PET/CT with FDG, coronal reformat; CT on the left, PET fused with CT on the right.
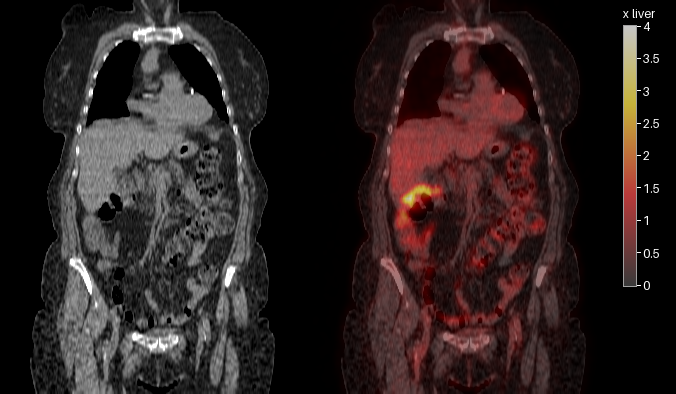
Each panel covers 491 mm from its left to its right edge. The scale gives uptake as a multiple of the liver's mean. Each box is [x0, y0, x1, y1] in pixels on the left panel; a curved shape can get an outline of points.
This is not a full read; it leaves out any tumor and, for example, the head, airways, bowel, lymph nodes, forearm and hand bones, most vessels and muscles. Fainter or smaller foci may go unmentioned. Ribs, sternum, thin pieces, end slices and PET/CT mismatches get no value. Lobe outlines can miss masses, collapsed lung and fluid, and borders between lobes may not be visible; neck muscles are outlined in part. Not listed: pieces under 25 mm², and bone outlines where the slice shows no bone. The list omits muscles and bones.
The plane lies in the middle of the trunk.
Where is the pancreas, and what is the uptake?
Outline 160,163 179,163 183,180 177,180 171,169 166,168 161,174 154,175 154,180 157,184 156,190 151,196 147,196 145,191 147,190 149,172 153,172; mean uptake 0.4 times the liver's.
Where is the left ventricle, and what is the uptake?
At [183, 100, 206, 121]; mean uptake 0.8 times the liver's.
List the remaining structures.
Myocardium: [175, 94, 212, 127]
Right upper lobe: [94, 44, 138, 93]; mean uptake 0.2 times the liver's
Right external iliac or femoral artery: [110, 306, 115, 318]
Liver: [77, 119, 182, 212]; mean uptake on this slice 0.9 times the whole liver's mean outside the focus
Left femoral vein: [198, 325, 203, 343]
Right middle lobe: [87, 88, 129, 121]; mean uptake 0.3 times the liver's
Aorta: [142, 50, 156, 71]
Left external iliac or femoral artery: [202, 316, 210, 340]
Stomach: [173, 138, 198, 158]; mean uptake 0.6 times the liver's
Right external iliac or femoral vein: [112, 316, 119, 343]
Urinary bladder: [149, 328, 174, 337]; peak uptake 0.7 times the liver's mean
Right femoral artery: [104, 341, 107, 349]
Pulmonary artery: [165, 75, 175, 77]
Gallbladder: [119, 178, 129, 193]
Portal and splenic vein: [155, 172, 168, 183]
Right atrium: [127, 91, 146, 112]; mean uptake 0.6 times the liver's
Left upper lobe: outline 171,47 193,47 197,53 203,56 205,62 208,63 210,71 217,78 222,102 225,106 226,118 221,118 218,115 212,94 206,93 205,90 196,90 191,81 182,74 180,66 177,65 171,55; mean uptake 0.2 times the liver's
Right ventricle: [146, 78, 184, 127]; mean uptake 0.7 times the liver's
A focus of increased uptake lies in the liver, at [91, 184, 121, 205]; peak uptake 3.7 times the liver's mean.
There is also increased uptake at [92, 213, 94, 218] (peak uptake 2.1 times the liver's mean).